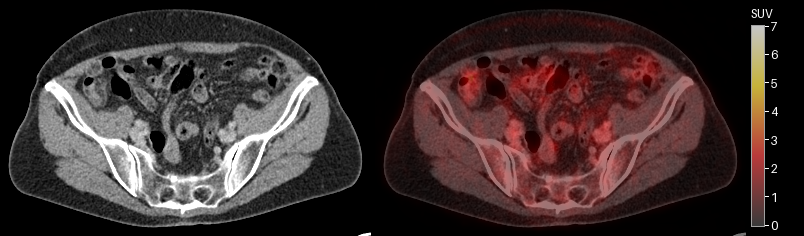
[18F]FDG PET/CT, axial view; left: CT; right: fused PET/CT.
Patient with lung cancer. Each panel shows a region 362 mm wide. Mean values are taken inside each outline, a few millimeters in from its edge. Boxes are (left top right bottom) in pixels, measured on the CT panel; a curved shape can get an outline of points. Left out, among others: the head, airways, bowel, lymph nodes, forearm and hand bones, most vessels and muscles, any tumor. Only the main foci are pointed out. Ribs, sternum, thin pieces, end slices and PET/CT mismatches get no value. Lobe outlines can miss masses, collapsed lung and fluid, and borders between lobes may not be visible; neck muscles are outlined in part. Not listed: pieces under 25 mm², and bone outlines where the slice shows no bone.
Pelvic level.
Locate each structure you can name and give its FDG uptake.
[{"structure": "left iliac artery", "location": "(229 121 234 128)"}, {"structure": "right iliac artery", "location": "(135 120 145 126)"}, {"structure": "left iliac vein", "location": "(221 129 236 142)"}, {"structure": "right iliac vein", "location": "(129 127 142 140)"}, {"structure": "right deep back muscles", "location": "(155 207 173 212)"}, {"structure": "left gluteus maximus", "location": "outline 291,156 307,156 310,163 304,171 275,183 253,199 229,206 263,170", "uptake": "SUVmean 0.6"}, {"structure": "right gluteus maximus", "location": "outline 67,158 107,176 136,197 147,211 135,211 97,192 67,182 55,171 55,163", "uptake": "SUVmean 0.7"}, {"structure": "left gluteus medius", "location": "outline 317,96 322,96 327,104 327,120 320,142 313,148 295,149 263,163 272,144 305,119", "uptake": "SUVmean 0.8"}, {"structure": "right gluteus medius", "location": "(38 106 107 168)", "uptake": "SUVmean 0.8"}, {"structure": "left gluteus minimus", "location": "outline 309,89 316,90 316,94 304,114 290,128 280,132 294,119 298,106"}, {"structure": "right gluteus minimus", "location": "(47 96 79 132)"}, {"structure": "left iliopsoas", "location": "outline 295,76 300,78 299,86 282,114 264,131 254,134 240,132 234,122 235,107 259,109", "uptake": "SUVmean 0.8"}, {"structure": "right iliopsoas", "location": "(74 93 133 137)", "uptake": "SUVmean 0.9"}, {"structure": "left ilium", "location": "outline 306,76 313,76 316,85 304,93 293,119 265,143 253,174 229,196 229,175 237,152 235,146 246,136 267,130 283,114", "uptake": "SUVmean 1.1"}, {"structure": "right ilium", "location": "outline 52,80 71,96 87,126 130,147 128,151 133,156 137,181 134,194 115,177 100,143 81,131 57,96 46,89 44,86", "uptake": "SUVmean 1.3"}, {"structure": "sacrum", "location": "(131 147 234 214)", "uptake": "SUVmean 1.2"}]